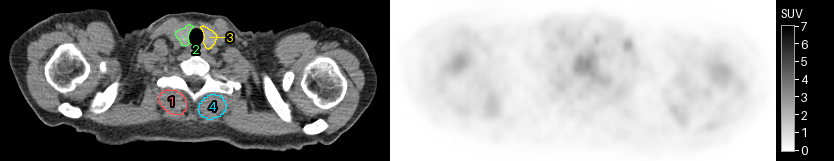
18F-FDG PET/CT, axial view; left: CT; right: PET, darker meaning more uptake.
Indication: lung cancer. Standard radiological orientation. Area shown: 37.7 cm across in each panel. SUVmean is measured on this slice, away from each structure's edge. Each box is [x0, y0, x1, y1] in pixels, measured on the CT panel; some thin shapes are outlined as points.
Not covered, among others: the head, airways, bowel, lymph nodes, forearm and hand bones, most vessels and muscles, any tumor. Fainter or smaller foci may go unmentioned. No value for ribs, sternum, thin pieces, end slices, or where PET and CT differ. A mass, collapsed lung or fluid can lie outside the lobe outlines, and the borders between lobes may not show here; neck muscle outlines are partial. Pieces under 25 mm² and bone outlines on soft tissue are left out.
The slice passes through the thoracic inlet.
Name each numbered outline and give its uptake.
1: right deep back muscles, SUVmean about 0.8
2: right thyroid lobe
3: left thyroid lobe
4: left deep back muscles, SUVmean about 0.8
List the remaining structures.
Left clavicle: outline 265,76 289,105 291,117 289,120 283,118 270,102 263,82; SUVmean about 1.1
Right clavicle: [91, 83, 118, 111]; SUVmean about 1.5
Left humerus: [301, 57, 346, 108]; SUVmean about 1.2
Right humerus: [45, 43, 89, 92]; SUVmean about 1.3
Left scapula: [304, 119, 326, 134] and [282, 73, 293, 91]
Right scapula: [59, 103, 80, 117] and [100, 62, 106, 72]
Vertebrae (parts of two levels): [179, 57, 209, 74] and [158, 77, 186, 89] and outline 206,77 229,84 232,87 231,93 223,93 217,89 204,89 202,93 195,97 207,82; SUVmean about 2.6